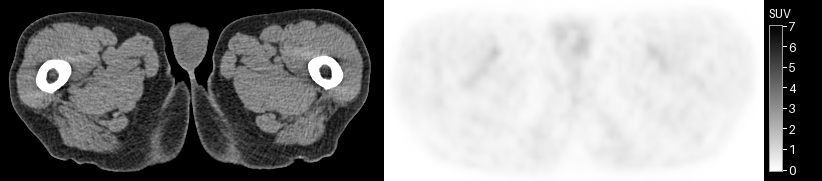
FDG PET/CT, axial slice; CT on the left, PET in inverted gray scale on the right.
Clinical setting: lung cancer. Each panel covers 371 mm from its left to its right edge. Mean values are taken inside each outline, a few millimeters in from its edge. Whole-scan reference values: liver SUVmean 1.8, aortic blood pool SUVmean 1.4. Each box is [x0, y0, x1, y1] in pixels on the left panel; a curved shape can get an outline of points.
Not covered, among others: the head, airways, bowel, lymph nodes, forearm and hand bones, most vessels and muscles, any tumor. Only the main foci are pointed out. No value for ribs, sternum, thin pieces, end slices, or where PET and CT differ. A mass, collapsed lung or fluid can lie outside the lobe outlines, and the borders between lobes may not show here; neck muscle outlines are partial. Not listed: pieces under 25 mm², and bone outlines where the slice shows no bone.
Upper thighs.
On this slice:
Left gluteus maximus: [283, 109, 324, 140]; SUVmean 0.5
Right gluteus maximus: [57, 110, 114, 148]; SUVmean 0.4
Left femur: [308, 55, 342, 89]; SUVmean 0.5
Right femur: [36, 60, 70, 93]; SUVmean 0.5